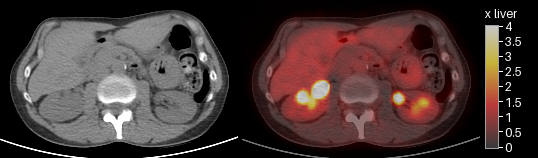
FDG PET/CT, transverse slice; CT on the left, PET fused with CT on the right.
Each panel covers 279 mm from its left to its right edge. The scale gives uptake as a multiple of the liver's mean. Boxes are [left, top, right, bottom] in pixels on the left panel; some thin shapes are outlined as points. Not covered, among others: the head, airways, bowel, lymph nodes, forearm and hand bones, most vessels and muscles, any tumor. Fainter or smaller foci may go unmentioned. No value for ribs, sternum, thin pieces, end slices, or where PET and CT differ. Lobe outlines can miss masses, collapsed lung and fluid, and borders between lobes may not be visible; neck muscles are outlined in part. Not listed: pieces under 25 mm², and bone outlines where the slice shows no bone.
The slice passes through the abdomen.
The left kidney is at [156, 91, 196, 122], mean uptake 1.6 times the liver's. Right kidney, [39, 93, 78, 118], mean uptake 1.8 times the liver's. The liver is at [28, 25, 93, 100] and [115, 25, 169, 45], here 1.0 times the whole liver's mean. Pancreas [92, 46, 117, 65]: mean uptake 0.6 times the liver's. Aorta at [111, 60, 125, 73]. Inferior vena cava at [94, 66, 108, 77]. Left deep back muscles, [124, 117, 177, 142], mean uptake 0.4 times the liver's. The right deep back muscles are at [57, 119, 114, 141], mean uptake 0.4 times the liver's. Left psoas at [138, 82, 148, 109]. The right psoas is at [83, 84, 95, 110], mean uptake 0.5 times the liver's. The vertebra is at [101, 97, 133, 102] and outline 107,114 112,116 115,120 123,114 128,115 128,120 124,120 120,125 120,138 117,137 114,125 110,121 104,119.
Increased uptake in or close to the left kidney lies at [151, 92, 162, 104] and [171, 98, 186, 111]; brightest of these: peak over 4 x liver, where the scale ends. Increased uptake in or close to the right kidney lies at [53, 80, 87, 109]; peak over 4 x liver, where the scale ends.